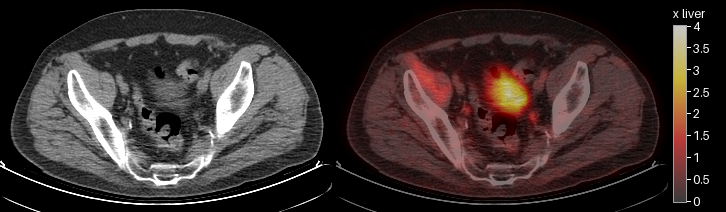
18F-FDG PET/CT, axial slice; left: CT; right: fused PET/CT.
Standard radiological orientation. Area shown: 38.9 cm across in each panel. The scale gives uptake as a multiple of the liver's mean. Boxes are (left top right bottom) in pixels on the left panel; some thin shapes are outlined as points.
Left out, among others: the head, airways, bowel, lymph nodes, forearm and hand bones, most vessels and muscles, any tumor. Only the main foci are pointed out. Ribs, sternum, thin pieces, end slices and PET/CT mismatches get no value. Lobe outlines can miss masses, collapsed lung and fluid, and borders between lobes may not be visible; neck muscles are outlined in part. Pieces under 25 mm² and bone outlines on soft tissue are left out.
The slice passes through the pelvis.
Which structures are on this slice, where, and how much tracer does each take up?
Outlined structures:
- Left external iliac artery: (204 69 210 79)
- Right external iliac artery: (116 75 122 84)
- Left external iliac vein: (197 78 207 93)
- Right iliac vein: (120 82 127 94)
- Left gluteus maximus: outline 297,123 300,124 299,140 292,147 222,177 209,181 200,178 249,141 278,126; mean uptake 0.3 times the liver's
- Right gluteus maximus: outline 34,126 74,140 101,160 122,171 129,183 124,185 110,181 45,155 35,144 32,132; mean uptake 0.3 times the liver's
- Left gluteus medius: (239 66 302 137); mean uptake 0.3 times the liver's
- Right gluteus medius: outline 44,77 50,80 56,105 91,141 72,132 39,126 32,121 30,108 33,93; mean uptake 0.4 times the liver's
- Left gluteus minimus: outline 261,63 267,64 270,69 270,95 254,114 241,122 241,117 256,95 257,67; mean uptake 0.3 times the liver's
- Right gluteus minimus: outline 54,72 62,75 66,93 88,123 88,127 69,114 58,99 52,81; mean uptake 0.4 times the liver's
- Left iliopsoas: outline 245,47 257,48 257,56 251,60 243,60 223,91 217,95 212,93 212,74; mean uptake 0.3 times the liver's
- Right iliopsoas: (66 56 114 106); mean uptake 1.2 times the liver's
- Left ilium: (215 62 253 137) and (206 155 211 164); mean uptake 0.3 times the liver's
- Right ilium: outline 71,70 78,74 88,93 109,113 122,141 122,164 119,165 109,155 90,123 71,102 68,94 68,73; mean uptake 0.5 times the liver's
- Sacrum: (125 148 204 184); mean uptake 0.3 times the liver's
There is also increased uptake at (157 73 191 111) (peak uptake 3.7 times the liver's mean).